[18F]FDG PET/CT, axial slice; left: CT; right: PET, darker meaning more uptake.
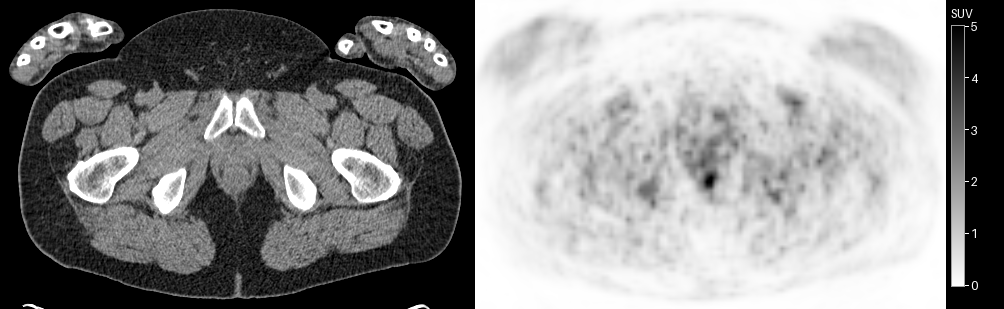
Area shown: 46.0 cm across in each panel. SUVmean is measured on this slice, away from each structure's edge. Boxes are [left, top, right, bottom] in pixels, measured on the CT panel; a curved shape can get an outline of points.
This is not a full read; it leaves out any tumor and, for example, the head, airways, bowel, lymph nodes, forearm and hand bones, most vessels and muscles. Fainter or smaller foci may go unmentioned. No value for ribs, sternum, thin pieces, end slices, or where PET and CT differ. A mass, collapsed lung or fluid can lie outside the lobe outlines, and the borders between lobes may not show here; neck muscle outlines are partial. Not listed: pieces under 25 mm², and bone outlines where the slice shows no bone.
Pelvic level.
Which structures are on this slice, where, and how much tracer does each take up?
Right femoral artery: [136, 93, 143, 101]. The right femoral vein is at [149, 92, 159, 101]. Left gluteus maximus, [266, 207, 403, 268], SUVmean 0.7. The right gluteus maximus is at [79, 207, 211, 269], SUVmean 0.7. Left iliopsoas, [337, 113, 362, 145], SUVmean 1.1. The right iliopsoas is at [103, 106, 134, 140], SUVmean 1.0. The left ischium is at [284, 166, 316, 209], SUVmean 1.9. Left pubic bone, [235, 96, 263, 138], SUVmean 2.1. The right ischium is at [153, 169, 185, 214], SUVmean 2.0. Right pubic bone, [204, 95, 231, 140], SUVmean 1.5. Left femur, [331, 148, 399, 202], SUVmean 1.1. Right femur [68, 147, 138, 202]: SUVmean 1.1.
There is increased uptake outside the named organs at [230, 174, 238, 186] (peak above SUV 5, the top of the scale).